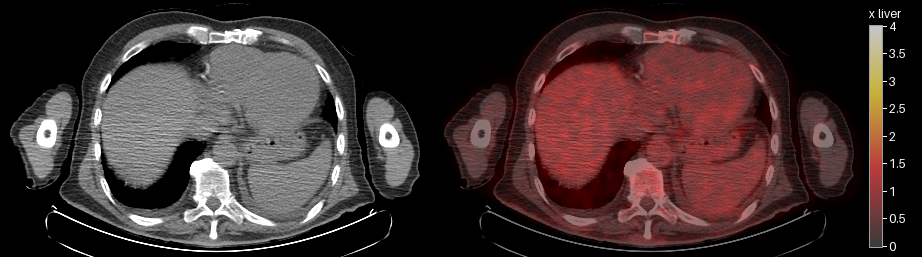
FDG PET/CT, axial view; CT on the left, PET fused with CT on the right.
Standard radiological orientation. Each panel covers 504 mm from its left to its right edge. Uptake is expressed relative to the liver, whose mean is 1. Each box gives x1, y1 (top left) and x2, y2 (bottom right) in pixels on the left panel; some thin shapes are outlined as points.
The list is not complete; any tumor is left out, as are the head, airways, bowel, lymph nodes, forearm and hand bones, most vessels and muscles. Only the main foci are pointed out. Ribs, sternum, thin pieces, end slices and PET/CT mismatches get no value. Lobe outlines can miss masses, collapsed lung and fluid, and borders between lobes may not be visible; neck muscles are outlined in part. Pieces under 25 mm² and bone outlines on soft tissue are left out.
Level of the lung bases and upper abdomen.
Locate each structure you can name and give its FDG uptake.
Liver, x1=102 y1=66 x2=195 y2=184, mean uptake on this slice 1.0 times the whole liver's mean. Right lower lobe: x1=159 y1=191 x2=180 y2=205 and x1=176 y1=156 x2=187 y2=181 and x1=113 y1=193 x2=131 y2=205 and x1=182 y1=141 x2=190 y2=153 and x1=110 y1=180 x2=119 y2=187 and x1=166 y1=178 x2=172 y2=188 and x1=192 y1=153 x2=199 y2=161. The right middle lobe is at x1=126 y1=41 x2=198 y2=62. The left upper lobe is at x1=322 y1=96 x2=336 y2=127. Spleen x1=248 y1=142 x2=330 y2=213: mean uptake 0.9 times the liver's. Stomach, x1=250 y1=128 x2=304 y2=163, mean uptake 0.9 times the liver's. The myocardium is at outline 288,56 302,59 313,68 319,83 318,100 312,111 301,121 286,128 259,131 243,118 241,97 260,70, mean uptake 0.8 times the liver's. The right atrium is at x1=199 y1=83 x2=232 y2=121, mean uptake 0.8 times the liver's. Left ventricle, x1=252 y1=64 x2=310 y2=118, mean uptake 0.8 times the liver's. Right ventricle, x1=207 y1=46 x2=288 y2=102, mean uptake 0.7 times the liver's. Aorta x1=213 y1=139 x2=238 y2=164: mean uptake 0.9 times the liver's. Inferior vena cava x1=186 y1=115 x2=215 y2=138: mean uptake 0.7 times the liver's. The left deep back muscles are at x1=218 y1=220 x2=257 y2=236, mean uptake 0.4 times the liver's. Right deep back muscles x1=169 y1=219 x2=208 y2=234: mean uptake 0.5 times the liver's. Left humerus x1=379 y1=123 x2=398 y2=146: mean uptake 0.3 times the liver's. Right humerus, x1=37 y1=119 x2=56 y2=146, mean uptake 0.2 times the liver's. Sternum: x1=209 y1=29 x2=246 y2=43. The vertebrae (parts of two levels) are at x1=184 y1=160 x2=242 y2=223 and x1=210 y1=220 x2=216 y2=237, mean uptake 1.0 times the liver's. The right ribs are at x1=122 y1=45 x2=141 y2=61 and x1=100 y1=75 x2=110 y2=92 and x1=95 y1=109 x2=100 y2=125 and x1=95 y1=143 x2=100 y2=160 and x1=101 y1=178 x2=113 y2=203 and x1=131 y1=215 x2=164 y2=225. Left ribs: x1=317 y1=67 x2=330 y2=83 and x1=336 y1=99 x2=342 y2=119 and x1=337 y1=136 x2=343 y2=154 and x1=332 y1=167 x2=338 y2=184 and outline 232,196 242,208 272,224 258,223 243,217 230,205 229,202 and x1=302 y1=203 x2=321 y2=222.